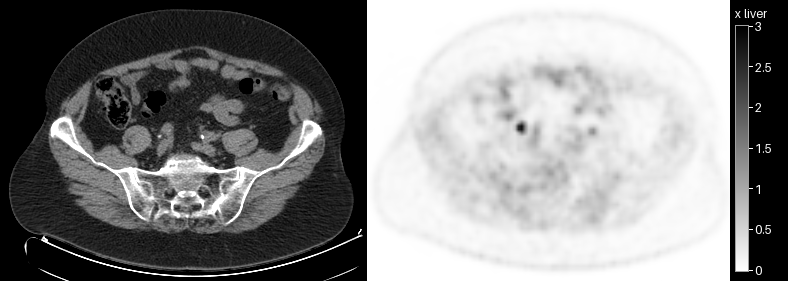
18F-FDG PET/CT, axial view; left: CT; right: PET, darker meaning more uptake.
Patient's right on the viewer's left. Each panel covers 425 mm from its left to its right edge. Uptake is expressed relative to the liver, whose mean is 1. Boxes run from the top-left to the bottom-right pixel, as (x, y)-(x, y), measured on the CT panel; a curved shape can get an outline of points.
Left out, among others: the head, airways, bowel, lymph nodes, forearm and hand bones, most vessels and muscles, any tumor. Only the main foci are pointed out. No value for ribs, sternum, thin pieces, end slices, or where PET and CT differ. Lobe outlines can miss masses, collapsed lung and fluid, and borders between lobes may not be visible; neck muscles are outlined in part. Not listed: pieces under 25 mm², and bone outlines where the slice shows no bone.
Pelvis.
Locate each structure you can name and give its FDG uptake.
On this slice:
- Left iliac artery: (200, 131)-(217, 140)
- Right iliac artery: (161, 123)-(173, 135)
- Left iliac vein: (192, 143)-(215, 156)
- Right iliac vein: (156, 140)-(166, 155)
- Left paraspinal muscles: (195, 220)-(218, 232)
- Right paraspinal muscles: (154, 216)-(182, 231); about 0.5 x liver
- Left gluteus maximus: (233, 189)-(293, 230); about 0.3 x liver
- Right gluteus maximus: (70, 185)-(138, 227); about 0.4 x liver
- Left gluteus medius: outline (315, 146) (320, 148) (320, 156) (304, 178) (271, 189) (257, 198) (248, 198) (251, 189) (262, 177) (284, 169); about 0.3 x liver
- Right gluteus medius: outline (53, 143) (63, 145) (82, 161) (118, 182) (124, 191) (123, 197) (65, 175) (52, 152); about 0.4 x liver
- Left iliopsoas muscle: (221, 129)-(300, 167); about 0.3 x liver
- Right iliopsoas muscle: (81, 127)-(150, 167); about 0.4 x liver
- Left iliac bone: outline (305, 120) (315, 123) (320, 128) (320, 134) (304, 150) (281, 166) (256, 177) (245, 195) (240, 212) (225, 224) (219, 216) (218, 207) (224, 195) (238, 181) (240, 169) (262, 171) (279, 164) (299, 144); about 0.7 x liver
- Right iliac bone: outline (63, 117) (70, 119) (75, 138) (86, 152) (115, 169) (134, 169) (132, 173) (135, 182) (150, 200) (150, 213) (146, 220) (132, 210) (126, 190) (117, 175) (51, 135) (53, 123); about 0.7 x liver
- Sacrum: (133, 158)-(239, 217); about 0.6 x liver
Further areas of uptake in the abdomen or pelvis: (151, 124)-(156, 131); up to 2.8 x liver.